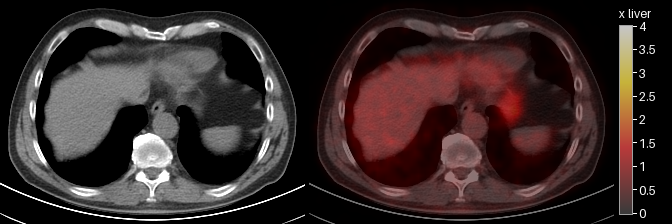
[18F]FDG PET/CT, axial slice; CT on the left, PET fused with CT on the right.
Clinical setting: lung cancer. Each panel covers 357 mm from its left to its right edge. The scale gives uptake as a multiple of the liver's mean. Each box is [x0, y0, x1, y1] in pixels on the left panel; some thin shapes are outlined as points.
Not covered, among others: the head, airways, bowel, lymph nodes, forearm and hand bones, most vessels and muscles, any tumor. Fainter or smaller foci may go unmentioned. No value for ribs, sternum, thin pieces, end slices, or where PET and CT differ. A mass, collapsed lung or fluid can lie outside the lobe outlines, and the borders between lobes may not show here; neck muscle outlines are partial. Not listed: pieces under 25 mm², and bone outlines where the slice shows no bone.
Lower chest and upper abdomen.
The liver is at [45, 65, 148, 156], mean uptake on this slice 0.8 times the whole liver's mean. Left lower lobe [177, 106, 255, 184] and [250, 83, 264, 92]: mean uptake 0.3 times the liver's. Right lower lobe, outline 44,77 49,78 47,96 41,105 40,133 48,143 50,157 54,161 72,161 90,155 112,131 119,112 128,107 143,107 146,122 132,135 126,168 112,181 99,186 73,183 55,172 46,159 40,147 36,124 36,106, mean uptake 0.4 times the liver's. Right middle lobe, outline 83,28 104,30 117,38 87,47 80,58 68,61 61,69 45,77 45,70 55,50 73,32, mean uptake 0.1 times the liver's. Left upper lobe, [222, 33, 263, 86], mean uptake 0.1 times the liver's. Spleen, [203, 125, 237, 151], mean uptake 0.5 times the liver's. Right ventricle: [161, 51, 210, 77]. The aorta is at [153, 112, 177, 137], mean uptake 0.6 times the liver's. The inferior vena cava is at [123, 88, 148, 104], mean uptake 0.7 times the liver's. Left deep back muscles [156, 184, 198, 201]: mean uptake 0.3 times the liver's. The right deep back muscles are at [109, 183, 147, 201], mean uptake 0.3 times the liver's. The sternum is at [145, 31, 166, 39]. Vertebrae (parts of two levels) at [140, 155, 170, 167] and [159, 171, 167, 176] and [138, 172, 144, 176] and outline 136,176 151,181 166,176 168,178 156,185 153,190 153,199 149,200 149,187 144,182 137,180. The right ribs are at [48, 38, 61, 52] and [35, 71, 41, 87] and [30, 102, 35, 119] and [34, 141, 45, 165] and [72, 188, 98, 195]. The left ribs are at [252, 46, 263, 61] and [265, 77, 272, 91] and [267, 104, 272, 120] and [258, 139, 269, 160] and [207, 185, 234, 196].